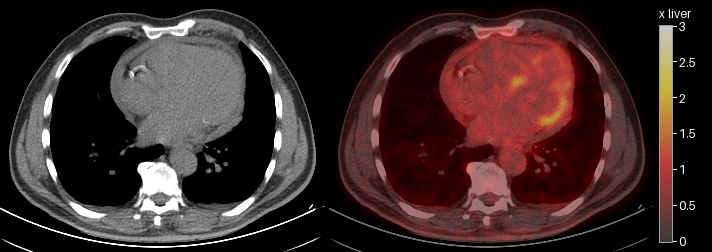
[18F]FDG PET/CT, axial view; CT on the left, PET fused with CT on the right.
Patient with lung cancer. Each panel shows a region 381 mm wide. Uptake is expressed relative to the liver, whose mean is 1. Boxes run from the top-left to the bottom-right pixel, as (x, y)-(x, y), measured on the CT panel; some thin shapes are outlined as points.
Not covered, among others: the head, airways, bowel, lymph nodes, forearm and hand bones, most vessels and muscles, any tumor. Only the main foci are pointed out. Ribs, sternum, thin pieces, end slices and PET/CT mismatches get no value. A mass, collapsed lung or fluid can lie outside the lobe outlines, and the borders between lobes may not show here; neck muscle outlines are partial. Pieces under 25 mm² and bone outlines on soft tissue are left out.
Chest.
| Structure | Location | Uptake |
|---|---|---|
| left lower lobe | (182, 137)-(272, 202) | mean uptake 0.4 times the liver's |
| right lower lobe | (50, 123)-(162, 205) | mean uptake 0.4 times the liver's |
| right middle lobe | (50, 37)-(134, 136) | mean uptake 0.3 times the liver's |
| left upper lobe | (224, 42)-(275, 140) | mean uptake 0.3 times the liver's |
| myocardium | outline (219, 53) (230, 55) (240, 65) (243, 93) (233, 121) (224, 128) (208, 128) (205, 124) (219, 117) (230, 103) (234, 90) (232, 71) (222, 63) (214, 63) (191, 88) (175, 87) (198, 63) | mean uptake 1.4 times the liver's |
| left atrium | (142, 108)-(203, 142) | mean uptake 0.8 times the liver's |
| right atrium | (110, 63)-(158, 114) | mean uptake 0.8 times the liver's |
| left ventricle | (173, 64)-(233, 123) | mean uptake 0.8 times the liver's |
| right ventricle | (146, 44)-(212, 88) | mean uptake 0.8 times the liver's |
| aorta | (169, 149)-(197, 176) | mean uptake 0.7 times the liver's |
| left deep back muscles | (163, 213)-(208, 230) | mean uptake 0.3 times the liver's |
| right deep back muscles | (112, 213)-(152, 229) | mean uptake 0.3 times the liver's |
| sternum | (145, 23)-(185, 38) | - |
| vertebrae (parts of two levels) | (143, 165)-(176, 194) and (141, 202)-(177, 213) and (154, 216)-(159, 223) | - |
| right ribs | (55, 55)-(70, 77) and (44, 95)-(51, 116) and (43, 130)-(48, 147) and (47, 160)-(56, 180) and (135, 188)-(144, 205) and (70, 203)-(103, 217) | - |
| left ribs | (253, 49)-(271, 73) and (275, 94)-(281, 117) and (274, 131)-(280, 150) and (265, 161)-(274, 181) and (176, 191)-(184, 204) and (222, 198)-(253, 215) | - |